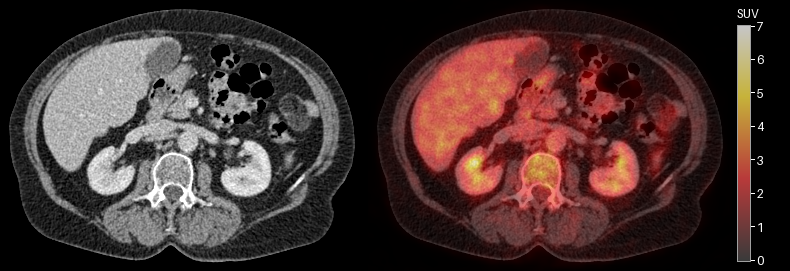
PET/CT with FDG, axial view; left: CT; right: fused PET/CT.
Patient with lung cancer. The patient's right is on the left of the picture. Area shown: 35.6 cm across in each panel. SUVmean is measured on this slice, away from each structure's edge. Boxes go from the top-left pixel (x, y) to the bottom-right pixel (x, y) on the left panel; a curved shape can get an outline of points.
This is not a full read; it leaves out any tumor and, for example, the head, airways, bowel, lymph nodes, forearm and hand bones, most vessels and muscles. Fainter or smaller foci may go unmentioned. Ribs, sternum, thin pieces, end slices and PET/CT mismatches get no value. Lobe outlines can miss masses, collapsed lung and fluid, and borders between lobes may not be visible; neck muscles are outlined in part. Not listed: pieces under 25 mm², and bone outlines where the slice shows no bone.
The slice passes through the abdomen.
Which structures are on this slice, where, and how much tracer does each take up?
[{"structure": "gallbladder", "location": "(145, 43) to (179, 77)", "uptake": "SUVmean about 1.4, below the liver"}, {"structure": "left kidney", "location": "(222, 140) to (270, 196)", "uptake": "SUVmean about 3.1, similar to the liver"}, {"structure": "right kidney", "location": "(88, 146) to (134, 194)", "uptake": "SUVmean about 3.3, above the liver"}, {"structure": "liver", "location": "(43, 38) to (170, 171)", "uptake": "SUVmean about 2.8"}, {"structure": "pancreas", "location": "(168, 89) to (193, 117)", "uptake": "SUVmean about 2.2, below the liver"}, {"structure": "spleen", "location": "(285, 154) to (291, 165)"}, {"structure": "stomach", "location": "(171, 66) to (190, 86)"}, {"structure": "aorta", "location": "(177, 130) to (197, 151)", "uptake": "SUVmean about 2.6, similar to the liver"}, {"structure": "inferior vena cava", "location": "(151, 120) to (174, 137)", "uptake": "SUVmean about 2.3, below the liver"}, {"structure": "left deep back muscles", "location": "(178, 206) to (234, 243)", "uptake": "SUVmean about 0.9"}, {"structure": "right deep back muscles", "location": "(106, 206) to (165, 242)", "uptake": "SUVmean about 0.9"}, {"structure": "left psoas", "location": "(197, 163) to (210, 194)", "uptake": "SUVmean about 1.2"}, {"structure": "right psoas", "location": "(137, 161) to (148, 189)"}, {"structure": "vertebra", "location": "(137, 152) to (210, 206)", "uptake": "SUVmean about 3.5"}]
On PET there is increased uptake at (250, 158) to (256, 168), in or next to the left kidney (peak SUV 4.9 in this picture). Increased uptake in or close to the right kidney lies at (98, 157) to (112, 171) and (106, 174) to (113, 181); brightest of these: peak SUV 6.3 in this picture.